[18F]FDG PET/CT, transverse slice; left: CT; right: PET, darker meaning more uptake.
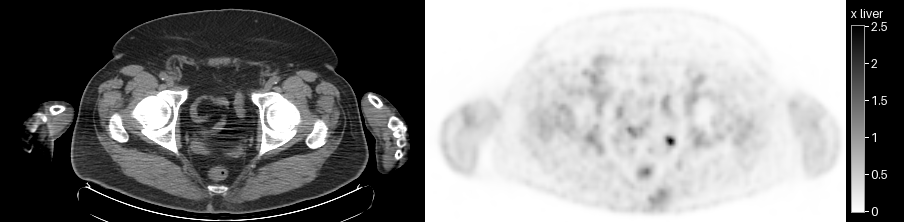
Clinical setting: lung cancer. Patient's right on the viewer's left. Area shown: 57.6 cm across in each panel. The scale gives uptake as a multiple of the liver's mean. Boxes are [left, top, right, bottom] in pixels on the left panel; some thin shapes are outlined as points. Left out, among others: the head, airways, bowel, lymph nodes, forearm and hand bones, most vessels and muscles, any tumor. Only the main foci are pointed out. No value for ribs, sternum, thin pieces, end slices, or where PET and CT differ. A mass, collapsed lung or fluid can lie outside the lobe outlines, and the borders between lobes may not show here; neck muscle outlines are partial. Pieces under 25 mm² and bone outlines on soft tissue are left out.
Pelvic level.
| Structure | Location | Uptake |
|---|---|---|
| left external iliac or femoral artery | [270, 76, 279, 83] | - |
| right external iliac or femoral artery | [160, 72, 166, 80] | - |
| left external iliac or femoral vein | [264, 80, 272, 90] | - |
| right external iliac or femoral vein | [166, 77, 173, 86] | - |
| left gluteus maximus | [235, 147, 331, 199] | mean uptake 0.3 times the liver's |
| right gluteus maximus | [104, 141, 199, 198] | mean uptake 0.3 times the liver's |
| right gluteus medius | [99, 105, 109, 127] | - |
| left iliopsoas | [280, 76, 305, 97] | mean uptake 0.3 times the liver's |
| right iliopsoas | [133, 72, 158, 91] | mean uptake 0.3 times the liver's |
| left hip bone around the acetabulum | [252, 93, 295, 154] | mean uptake 0.6 times the liver's |
| right hip bone around the acetabulum | [142, 90, 186, 152] | mean uptake 0.6 times the liver's |
| sacrum | [208, 186, 227, 192] | - |
| left femur | [267, 100, 302, 132] and [306, 120, 326, 147] | mean uptake 0.3 times the liver's |
| right femur | [132, 96, 170, 129] and [110, 114, 127, 141] | mean uptake 0.4 times the liver's |